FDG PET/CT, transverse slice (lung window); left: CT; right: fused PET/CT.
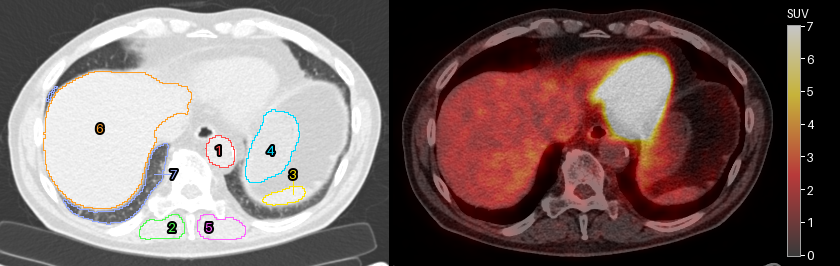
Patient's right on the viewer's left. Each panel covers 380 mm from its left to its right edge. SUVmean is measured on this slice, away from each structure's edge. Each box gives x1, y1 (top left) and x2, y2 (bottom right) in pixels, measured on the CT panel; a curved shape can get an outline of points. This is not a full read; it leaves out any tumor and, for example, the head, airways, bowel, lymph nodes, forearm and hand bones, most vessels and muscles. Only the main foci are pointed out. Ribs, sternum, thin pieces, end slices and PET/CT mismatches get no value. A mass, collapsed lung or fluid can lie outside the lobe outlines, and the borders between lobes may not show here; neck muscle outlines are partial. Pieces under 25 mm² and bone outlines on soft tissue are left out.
Lower chest and upper abdomen.
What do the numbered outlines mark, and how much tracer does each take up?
1: aorta, SUVmean 1.4
2: right deep back muscles, SUVmean 0.5
3: spleen, SUVmean 1.9
4: stomach, SUVmean 2.1
5: left deep back muscles, SUVmean 0.4
6: liver, SUVmean 2.2
7: right lower lobe, SUVmean 0.5
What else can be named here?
Left lower lobe: outline 349,126 350,144 342,155 327,193 321,201 299,213 285,218 254,218 243,210 226,187 225,174 242,160 239,179 248,197 266,208 298,205 310,199 331,177 348,142 and x1=332 y1=78 x2=350 y2=110
Right middle lobe: outline 119,40 125,43 128,51 141,58 134,67 92,68 55,85 75,60; SUVmean 0.5
Left upper lobe: outline 286,40 321,58 341,77 328,81 306,76
Myocardium: x1=226 y1=63 x2=278 y2=122; above SUV 7, the top of the scale
Right ventricle: x1=195 y1=55 x2=256 y2=99; above SUV 7, the top of the scale
Inferior vena cava: x1=155 y1=114 x2=187 y2=141; SUVmean 2.6
Sternum: x1=190 y1=30 x2=214 y2=36
Vertebrae (parts of two levels): x1=154 y1=149 x2=224 y2=218 and x1=186 y1=215 x2=193 y2=239; SUVmean 0.9
Right ribs: x1=94 y1=34 x2=107 y2=44 and x1=43 y1=62 x2=64 y2=87 and x1=34 y1=118 x2=41 y2=144 and x1=40 y1=174 x2=56 y2=201 and x1=149 y1=196 x2=158 y2=210 and x1=108 y1=214 x2=142 y2=234
Left ribs: x1=303 y1=40 x2=311 y2=48 and x1=336 y1=58 x2=353 y2=82 and x1=352 y1=108 x2=359 y2=131 and x1=336 y1=158 x2=347 y2=184 and outline 303,212 310,212 310,214 298,224 282,230 265,230 254,225 257,222 284,222